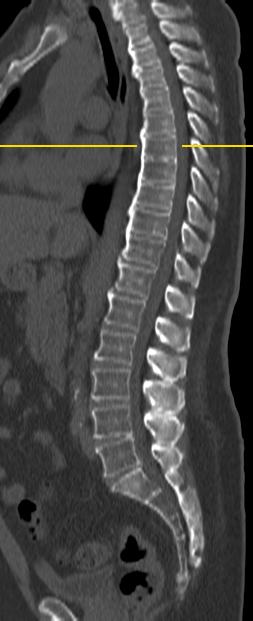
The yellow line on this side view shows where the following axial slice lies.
Level: T7.
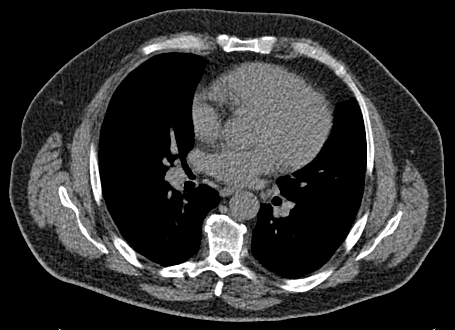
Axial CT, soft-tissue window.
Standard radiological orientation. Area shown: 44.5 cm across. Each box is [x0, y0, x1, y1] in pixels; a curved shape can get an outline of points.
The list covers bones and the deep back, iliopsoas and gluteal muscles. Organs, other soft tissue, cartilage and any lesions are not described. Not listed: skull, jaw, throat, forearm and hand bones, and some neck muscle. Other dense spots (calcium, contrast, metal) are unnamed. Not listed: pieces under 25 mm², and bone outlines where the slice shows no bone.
[{"structure": "part of T6", "location": "[215, 281, 222, 294]"}, {"structure": "T7 vertebra", "location": "[188, 215, 256, 280]"}, {"structure": "left 5th rib", "location": "outline 349,84 355,85 367,112 373,145 370,174 366,166 368,153 362,107"}, {"structure": "left 6th rib", "location": "[346, 215, 365, 251]"}, {"structure": "left 7th rib", "location": "[280, 272, 330, 291] and [242, 251, 246, 258]"}, {"structure": "right 5th rib", "location": "[91, 150, 101, 204]"}, {"structure": "right 6th rib", "location": "[115, 239, 141, 268]"}, {"structure": "right 7th rib", "location": "[162, 261, 194, 276]"}, {"structure": "sternum", "location": "[223, 37, 259, 51]"}, {"structure": "left scapula", "location": "outline 399,212 401,213 400,218 392,232 381,238 371,251 358,258 362,252 373,244 389,221"}, {"structure": "right scapula", "location": "outline 60,187 65,189 68,198 77,209 79,221 88,235 101,244 105,248 105,252 82,232 75,212 64,205 60,199"}, {"structure": "left deep back muscles", "location": "[226, 276, 264, 300]"}, {"structure": "right deep back muscles", "location": "[179, 273, 214, 294]"}]